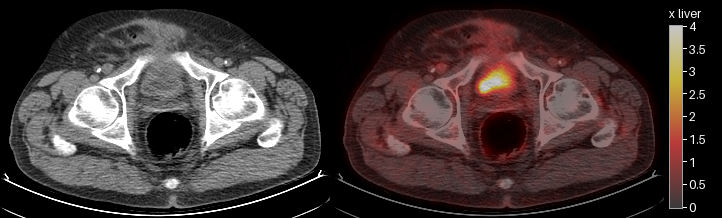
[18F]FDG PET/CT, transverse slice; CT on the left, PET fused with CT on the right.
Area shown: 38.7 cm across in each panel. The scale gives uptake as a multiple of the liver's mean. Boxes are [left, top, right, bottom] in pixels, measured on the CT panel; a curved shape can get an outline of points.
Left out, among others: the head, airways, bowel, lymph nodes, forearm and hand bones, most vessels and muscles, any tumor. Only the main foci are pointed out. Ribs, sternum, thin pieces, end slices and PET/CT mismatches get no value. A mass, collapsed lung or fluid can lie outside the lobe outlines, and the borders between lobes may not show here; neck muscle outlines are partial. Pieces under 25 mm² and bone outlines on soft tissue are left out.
Pelvis.
Anatomy and uptake:
Bladder: [141, 56, 183, 96]; peak above the display maximum of 4 x liver
Left femoral artery: [224, 58, 232, 65]
Right femoral artery: [94, 66, 100, 71]
Left femoral vein: [213, 57, 223, 66]
Right femoral vein: [102, 63, 112, 73]
Left gluteus maximus: [192, 142, 300, 190]; about 0.3 x liver
Right gluteus maximus: [36, 156, 148, 193]; about 0.3 x liver
Right gluteus medius: [26, 123, 56, 153]; about 0.6 x liver
Left iliopsoas muscle: [235, 62, 266, 90]; about 0.3 x liver
Right iliopsoas muscle: [57, 71, 89, 88]; about 0.5 x liver
Left pelvic bone: outline 177,53 187,53 196,64 227,75 225,80 215,83 210,94 217,108 239,125 208,145 203,141 207,123 205,84 172,58; about 0.4 x liver
Right iliac bone, acetabulum and superior pubic ramus: outline 142,56 150,59 123,93 125,122 131,142 127,150 93,134 94,129 105,126 114,118 119,99 113,89 108,90 101,86 100,81 129,70; about 0.5 x liver
Coccyx or lowest sacrum: [166, 179, 177, 188]
Left femur: [213, 78, 264, 123] and [259, 121, 280, 145]; about 0.2 x liver
Right femur: [69, 85, 117, 130] and [54, 136, 72, 152]; about 0.3 x liver
Increased uptake in or close to the bladder lies at [144, 68, 176, 93]; peak above the display maximum of 4 x liver.